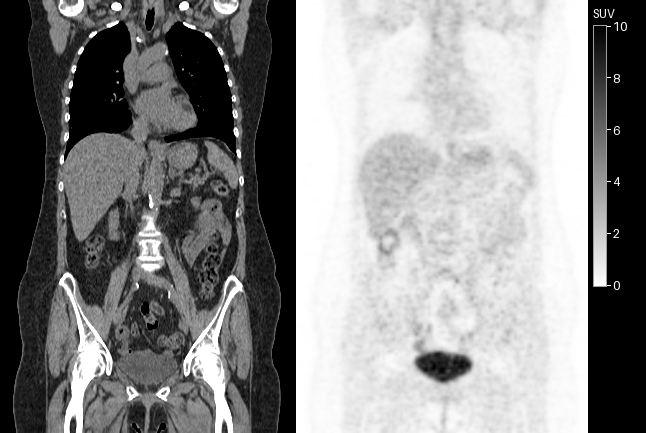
18F-FDG PET/CT, coronal slice; left: CT; right: PET, darker meaning more uptake.
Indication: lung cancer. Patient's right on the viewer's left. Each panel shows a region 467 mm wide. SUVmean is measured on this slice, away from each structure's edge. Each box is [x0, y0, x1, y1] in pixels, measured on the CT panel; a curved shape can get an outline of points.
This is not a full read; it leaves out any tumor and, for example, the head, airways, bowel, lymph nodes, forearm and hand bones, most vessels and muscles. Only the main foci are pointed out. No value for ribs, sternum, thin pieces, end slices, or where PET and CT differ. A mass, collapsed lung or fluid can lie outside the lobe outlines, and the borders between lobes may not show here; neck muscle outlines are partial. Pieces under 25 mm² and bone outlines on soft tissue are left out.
The plane lies in the middle of the trunk.
Left adrenal gland at [169, 169, 176, 179]. Urinary bladder, [118, 351, 176, 383], peak above SUV 10, the top of the scale. Liver, [64, 133, 130, 241] and [137, 152, 142, 164], SUVmean 2.4. Left lower lobe, [165, 120, 234, 151], SUVmean 0.5. Right lower lobe, [65, 111, 130, 155], SUVmean 0.5. Right middle lobe [69, 86, 126, 117]: SUVmean 0.5. Left upper lobe [166, 22, 232, 125]: SUVmean 0.5. The right upper lobe is at [72, 22, 129, 89], SUVmean 0.4. Pancreas, [187, 176, 204, 186], SUVmean 1.4. Spleen, [204, 141, 237, 188], SUVmean 1.8. Stomach [166, 142, 197, 168]: SUVmean 2.5. The left thyroid lobe is at [155, 0, 157, 16]. The right thyroid lobe is at [143, 2, 146, 16]. Myocardium, outline 178,96 189,99 196,114 196,121 187,130 170,132 165,130 164,127 180,126 188,119 184,107 176,100, SUVmean 1.3. The left atrium is at [135, 88, 175, 125], SUVmean 1.8. Right atrium at [135, 118, 145, 126]. Left ventricle, [167, 101, 187, 125], SUVmean 1.7. The aorta is at [148, 159, 163, 211] and [138, 45, 166, 68], SUVmean 1.8. The left iliac artery is at outline 162,277 168,279 171,283 180,307 180,312 174,303 173,298 169,295 169,289 162,280. The right iliac artery is at outline 135,283 137,286 133,291 130,292 129,299 126,302 126,305 119,310 118,307 124,301 131,287 133,287. Left iliac vein: [141, 272, 167, 290]. Left external iliac vein, [179, 315, 187, 333], SUVmean 1.7. Right common iliac vein at [131, 268, 140, 286]. Right iliac vein at [113, 309, 120, 323]. Inferior vena cava [124, 122, 147, 198]: SUVmean 1.8. Portal and splenic vein: [180, 180, 187, 181]. The pulmonary artery is at [141, 64, 169, 81], SUVmean 1.7. Left gluteus medius, [231, 292, 248, 361], SUVmean 1.1. Right gluteus medius, [46, 287, 67, 365], SUVmean 0.9. Left gluteus minimus [219, 311, 234, 363]: SUVmean 1.1. Right gluteus minimus [65, 304, 78, 357]: SUVmean 1.0. Left iliopsoas, outline 170,253 175,257 187,277 187,284 189,285 196,311 213,306 219,294 222,294 222,301 217,312 197,336 192,336 190,324 186,320 176,297 170,269, SUVmean 1.4. Right iliopsoas, outline 123,261 128,262 128,269 126,270 121,295 105,335 99,336 92,322 84,314 78,301 78,296 79,294 83,301 90,306 102,306 112,274 115,268, SUVmean 1.2. The left ilium and acetabulum are at outline 231,274 239,281 241,291 237,291 232,296 224,309 220,327 218,328 218,353 206,350 194,355 189,362 189,372 185,376 183,364 188,351 202,333 202,330 205,329 205,326 218,312 223,301 224,283, SUVmean 1.4. Left pubic bone, [155, 386, 168, 400], SUVmean 1.6. The right ilium and acetabulum are at outline 65,272 68,272 73,277 79,306 110,354 112,368 109,374 106,372 106,360 101,353 93,350 78,350 80,344 78,319 66,289 59,284, SUVmean 1.4. Right pubic bone: [127, 386, 137, 400]. Right clavicle: [112, 2, 120, 10]. Left femur [192, 352, 232, 432]: SUVmean 0.7. Right femur, [64, 351, 104, 432], SUVmean 0.7. Left humerus [213, 0, 237, 14]: SUVmean 0.7. The right humerus is at [59, 0, 83, 16], SUVmean 0.7. Vertebrae (parts of three levels): [139, 216, 159, 235] and [138, 240, 161, 260] and [141, 264, 159, 271]. The right ribs are at [107, 21, 117, 27] and [89, 32, 95, 36] and [78, 47, 83, 53] and [71, 66, 75, 72] and [68, 81, 71, 87] and [65, 97, 68, 104] and [65, 112, 68, 121] and [65, 133, 67, 141] and [60, 156, 63, 162] and [58, 182, 62, 190] and [60, 210, 65, 216]. Left ribs: [183, 22, 194, 29] and [205, 32, 211, 38] and [218, 49, 222, 55] and [224, 66, 228, 70] and [227, 79, 231, 85] and [232, 96, 234, 102] and [233, 111, 236, 117] and [233, 127, 237, 136] and [237, 148, 239, 156] and [239, 176, 242, 185] and [235, 208, 240, 215].
There is increased uptake outside the named organs at [88, 251, 92, 252] (peak SUV 4.5 in this picture). Uptake is also increased at [84, 244, 86, 250] (peak SUV 4.5 in this picture).